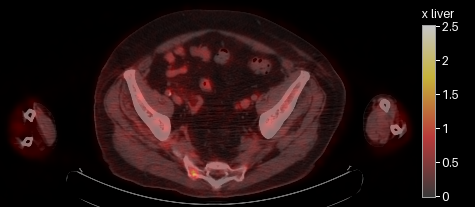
18F-FDG PET/CT, axial slice; PET fused with CT.
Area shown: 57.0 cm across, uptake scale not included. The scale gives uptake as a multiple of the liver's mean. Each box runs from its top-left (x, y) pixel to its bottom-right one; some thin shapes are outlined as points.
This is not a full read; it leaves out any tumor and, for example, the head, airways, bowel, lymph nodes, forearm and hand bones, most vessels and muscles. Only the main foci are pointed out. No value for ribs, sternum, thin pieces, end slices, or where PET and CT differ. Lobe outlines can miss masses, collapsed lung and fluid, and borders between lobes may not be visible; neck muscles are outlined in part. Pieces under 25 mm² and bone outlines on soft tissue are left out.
Pelvic level.
Anatomy and uptake:
- Left external iliac artery: (251, 94) to (256, 100)
- Right external iliac artery: (165, 90) to (170, 95)
- Left external iliac vein: (241, 99) to (249, 108)
- Right iliac vein: (172, 95) to (180, 104)
- Left gluteus maximus: outline (313, 124) (316, 126) (315, 140) (303, 155) (262, 180) (254, 183) (246, 181) (247, 174) (289, 147); mean uptake 0.3 times the liver's
- Right gluteus maximus: outline (116, 128) (121, 129) (129, 138) (144, 148) (177, 164) (188, 181) (180, 183) (144, 170) (128, 161) (118, 151) (113, 141); mean uptake 0.3 times the liver's
- Left gluteus medius: outline (316, 90) (321, 95) (321, 102) (310, 126) (292, 143) (278, 147) (278, 141) (309, 110); mean uptake 0.3 times the liver's
- Right gluteus medius: outline (110, 90) (116, 92) (118, 108) (138, 136) (126, 134) (109, 114) (106, 96); mean uptake 0.3 times the liver's
- Left gluteus minimus: outline (307, 82) (311, 82) (314, 87) (307, 107) (282, 132) (281, 129) (298, 103); mean uptake 0.3 times the liver's
- Right gluteus minimus: outline (121, 84) (125, 85) (132, 107) (150, 134) (142, 132) (124, 112) (119, 99); mean uptake 0.4 times the liver's
- Left iliopsoas: outline (292, 73) (296, 76) (296, 80) (276, 103) (266, 111) (258, 110) (255, 104) (256, 98); mean uptake 0.3 times the liver's
- Right iliopsoas: (138, 80) to (172, 115); mean uptake 0.4 times the liver's
- Left ilium: outline (301, 71) (306, 71) (309, 77) (298, 94) (293, 108) (274, 134) (268, 138) (265, 137) (259, 124) (261, 115) (280, 101); mean uptake 0.5 times the liver's
- Right ilium: outline (127, 70) (134, 71) (135, 83) (147, 104) (167, 117) (169, 132) (165, 139) (157, 138) (138, 114) (123, 74); mean uptake 0.5 times the liver's
- Sacrum: (184, 156) to (246, 188); mean uptake 0.4 times the liver's